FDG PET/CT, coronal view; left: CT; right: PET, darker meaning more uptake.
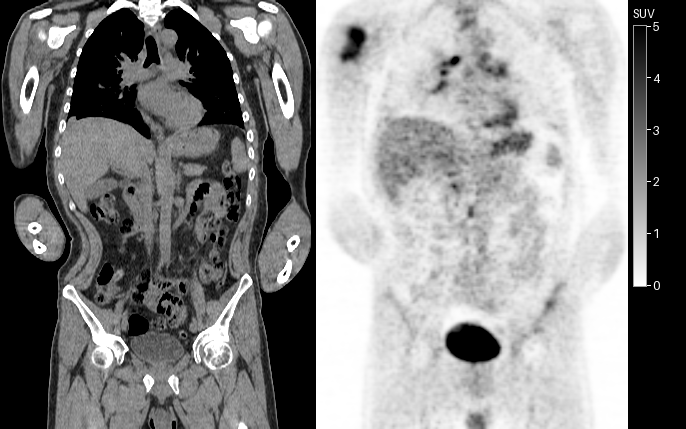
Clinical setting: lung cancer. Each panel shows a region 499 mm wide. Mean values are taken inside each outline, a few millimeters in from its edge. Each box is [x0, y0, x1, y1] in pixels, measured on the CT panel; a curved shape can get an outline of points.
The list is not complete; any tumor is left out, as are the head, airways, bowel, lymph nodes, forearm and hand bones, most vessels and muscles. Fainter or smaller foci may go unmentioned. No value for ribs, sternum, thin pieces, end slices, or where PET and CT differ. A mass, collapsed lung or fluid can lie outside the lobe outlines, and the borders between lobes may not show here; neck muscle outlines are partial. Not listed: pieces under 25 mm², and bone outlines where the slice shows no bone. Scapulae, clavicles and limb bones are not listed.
The plane lies in the middle of the trunk.
Gallbladder [84, 178, 115, 199]: SUVmean 0.9. Liver [61, 118, 142, 211] and [143, 139, 153, 164]: SUVmean 2.2. The left lower lobe is at [200, 114, 220, 125]. Right lower lobe, outline 133,99 133,108 140,116 140,123 147,127 148,138 136,130 134,126 122,123 111,117 87,115 76,119 77,114 87,109 101,107 102,109 116,111, SUVmean 0.7. Right middle lobe, [68, 81, 135, 117], SUVmean 0.9. Left upper lobe [164, 9, 242, 125]: SUVmean 0.6. The right upper lobe is at [73, 9, 142, 87], SUVmean 0.6. Pancreas, [183, 163, 205, 175], SUVmean 1.5. The spleen is at [232, 139, 246, 171], SUVmean 1.5. Stomach, [169, 127, 218, 156], SUVmean 2.8. Myocardium outline 180,92 187,92 196,97 203,107 203,115 196,125 188,126 187,128 175,128 167,125 167,118 170,118 173,122 185,122 194,113 193,105 184,98 180,98: SUVmean 2.9. Left atrium, [139, 81, 178, 117], SUVmean 1.6. Left ventricle [169, 97, 193, 121]: SUVmean 1.8. The aorta is at [158, 146, 174, 258] and [161, 30, 177, 44], SUVmean 1.7. Left iliac or femoral artery at [192, 317, 196, 323]. Right iliac or femoral artery at [157, 260, 162, 269] and [122, 311, 126, 317]. Left iliac or femoral vein at [190, 320, 196, 332]. The right iliac or femoral vein is at [121, 318, 126, 331]. Inferior vena cava, outline 141,139 145,139 142,156 147,165 150,185 149,213 153,229 149,252 145,243 144,231 149,228 149,221 146,215 143,214 143,202 138,192 141,178 136,175 135,171 136,163 141,156 and [141, 114, 150, 123], SUVmean 2.0. Pulmonary artery, [130, 69, 151, 80] and [165, 58, 180, 70], SUVmean 1.6. Left gluteus medius [242, 292, 256, 344]: SUVmean 0.8. Right gluteus medius [58, 311, 72, 353]: SUVmean 0.7. Left gluteus minimus [232, 298, 246, 351]: SUVmean 1.1. The right gluteus minimus is at [68, 300, 84, 346], SUVmean 0.7. Left iliopsoas [192, 281, 237, 329] and [220, 360, 237, 392]: SUVmean 0.7. The right iliopsoas is at [83, 300, 119, 334] and [87, 371, 101, 394], SUVmean 0.8. Left hip bone outline 244,274 248,275 251,282 240,294 234,305 234,310 228,320 227,340 213,340 207,346 202,347 199,350 199,361 195,361 192,355 192,345 197,335 216,323 227,303 235,297 and [168, 375, 177, 392]: SUVmean 1.6. The right hip bone is at outline 66,285 72,285 76,295 91,311 103,331 108,335 120,337 123,344 126,345 128,353 119,364 111,349 94,342 91,330 79,307 75,302 63,295 63,288 and [143, 375, 153, 391], SUVmean 1.2. Vertebrae (parts of two levels) [139, 0, 160, 16] and [144, 17, 156, 25]: SUVmean 2.2. Right ribs: [107, 0, 136, 14] and [85, 30, 92, 36] and [77, 49, 81, 55] and [71, 69, 75, 78] and [66, 88, 71, 95] and [63, 103, 68, 111] and [59, 120, 64, 132] and [55, 146, 59, 156] and [59, 174, 62, 183] and [69, 202, 74, 209]. Left ribs: outline 167,0 181,0 182,5 189,7 198,17 198,20 189,12 183,10 179,5 163,5 and [212, 34, 219, 40] and [227, 54, 231, 61] and [233, 75, 237, 83] and [238, 94, 242, 104] and [243, 112, 248, 121] and [247, 131, 252, 140] and [249, 148, 252, 158] and [249, 169, 253, 179] and [247, 197, 249, 205].
Focal uptake in the chest, right of the midline, next to the right upper lobe, at [125, 56, 143, 66]: peak above SUV 5, the top of the scale. An area of increased uptake lies at the level of the chest, 19 cm right of the midline, covering [24, 26, 50, 61]; peak above SUV 5, the top of the scale. There is a focus of increased uptake in the chest, right of the midline, next to the pulmonary artery and the right upper lobe (peak SUV 4.8 in this picture), at [124, 69, 130, 76]. Focal uptake in the chest, left of the midline, next to the left upper lobe and the pulmonary artery, at [177, 66, 189, 76]: peak SUV 4.2 in this picture. There is a focus of increased uptake in the chest, right of the midline, next to the right middle lobe (peak SUV 4.1 in this picture), at [117, 81, 129, 93]. A focus of increased uptake lies in the chest, left of the midline, next to the pulmonary artery, at [165, 54, 170, 57]; peak SUV 3.3 in this picture.
Further areas of uptake in the abdomen or pelvis: [130, 324, 183, 362]; peak above SUV 5, the top of the scale.